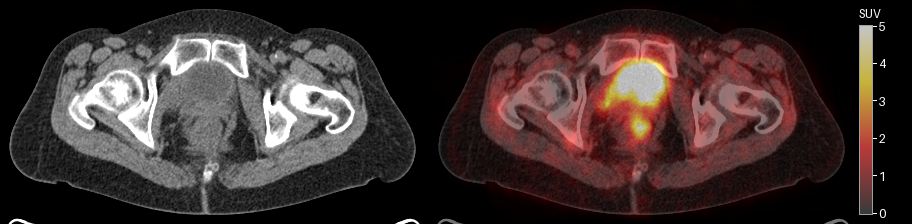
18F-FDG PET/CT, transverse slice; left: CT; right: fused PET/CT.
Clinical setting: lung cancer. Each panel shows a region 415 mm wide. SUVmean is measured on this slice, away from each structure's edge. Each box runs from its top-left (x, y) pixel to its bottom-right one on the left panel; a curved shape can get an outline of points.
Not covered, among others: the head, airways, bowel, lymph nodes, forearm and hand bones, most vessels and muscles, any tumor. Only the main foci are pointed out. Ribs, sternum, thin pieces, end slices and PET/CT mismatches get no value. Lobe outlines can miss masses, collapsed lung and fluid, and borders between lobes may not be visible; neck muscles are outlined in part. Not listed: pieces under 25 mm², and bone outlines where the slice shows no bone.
The slice passes through the pelvis.
Structures:
Urinary bladder: (181, 63) to (234, 102); peak above SUV 5, the top of the scale
Left femoral artery: (277, 52) to (285, 62)
Right femoral artery: (137, 44) to (145, 54)
Right femoral vein: (143, 49) to (150, 55)
Left gluteus maximus: (224, 136) to (351, 186); SUVmean 0.6
Right gluteus maximus: outline (61, 120) (87, 132) (110, 136) (144, 155) (167, 161) (187, 172) (188, 182) (180, 186) (163, 185) (122, 163) (81, 151) (58, 132); SUVmean 0.6
Right gluteus medius: (63, 89) to (70, 105)
Left iliopsoas: (291, 60) to (322, 82); SUVmean 1.0
Right iliopsoas: (106, 52) to (133, 66); SUVmean 0.8
Left acetabulum and ischium: (263, 90) to (296, 146); SUVmean 0.8
Left pubic bone: (212, 40) to (248, 77); SUVmean 1.7
Right acetabulum and ischium: (118, 72) to (156, 146); SUVmean 0.9
Right pubic bone: (163, 38) to (210, 74); SUVmean 1.1
Coccyx or lowest sacrum: (203, 167) to (211, 180)
Left femur: (282, 78) to (354, 133); SUVmean 0.6
Right femur: (69, 69) to (142, 128); SUVmean 0.6
There is also increased uptake at (206, 124) to (216, 131) (peak above SUV 5, the top of the scale), outside the named organs.